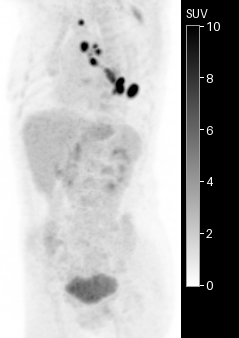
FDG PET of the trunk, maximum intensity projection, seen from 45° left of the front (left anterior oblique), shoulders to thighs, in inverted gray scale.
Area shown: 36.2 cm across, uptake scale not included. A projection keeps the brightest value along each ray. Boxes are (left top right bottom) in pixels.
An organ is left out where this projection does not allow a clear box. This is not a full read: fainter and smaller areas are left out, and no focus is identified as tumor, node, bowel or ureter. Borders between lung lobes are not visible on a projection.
| Structure | Location | Uptake |
|---|---|---|
| liver | (19 112 104 201) | projected value about SUV 2.2 |
| spleen | (102 121 145 165) | projected value about SUV 1.9 |
| right kidney | (55 134 88 198) | peak SUV 4.5 in this picture |
| left kidney | (97 137 139 201) | peak SUV 4.6 in this picture |
| urinary bladder | (62 272 119 305) | peak SUV 6.4 in this picture |
Increased uptake in the chest, left of the midline covers (78 40 141 99) (peak above SUV 10, the top of the scale). Focal uptake in the chest, near the midline, at (77 17 85 27): peak SUV 9.6 in this picture. There is a focus of increased uptake in the lower neck or upper chest, left of the midline (peak SUV 3.8 in this picture), at (132 8 142 21).